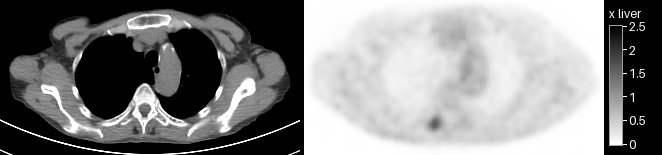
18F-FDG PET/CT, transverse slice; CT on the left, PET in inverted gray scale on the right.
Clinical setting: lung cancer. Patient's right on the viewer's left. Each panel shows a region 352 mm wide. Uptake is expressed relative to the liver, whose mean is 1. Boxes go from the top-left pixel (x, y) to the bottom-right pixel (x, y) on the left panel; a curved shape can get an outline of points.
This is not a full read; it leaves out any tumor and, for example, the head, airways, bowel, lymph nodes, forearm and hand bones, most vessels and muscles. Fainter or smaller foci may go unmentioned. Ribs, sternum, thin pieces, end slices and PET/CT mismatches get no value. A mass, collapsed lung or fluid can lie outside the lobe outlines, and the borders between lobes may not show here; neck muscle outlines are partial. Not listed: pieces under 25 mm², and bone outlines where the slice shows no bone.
Thoracic level.
On this slice:
- Left upper lobe: (159, 30) to (221, 117); mean uptake 0.2 times the liver's
- Right upper lobe: (76, 35) to (153, 117); mean uptake 0.2 times the liver's
- Aorta: (156, 52) to (180, 94); mean uptake 0.6 times the liver's
- Left deep back muscles: (147, 120) to (166, 133)
- Right deep back muscles: (121, 119) to (140, 132)
- Left scapula: outline (246, 78) (254, 82) (255, 90) (239, 101) (228, 129) (222, 130) (221, 124) (217, 122) (215, 125) (197, 127) (189, 134) (190, 128) (202, 119) (221, 115); mean uptake 0.3 times the liver's
- Right scapula: outline (43, 84) (57, 89) (62, 107) (75, 121) (98, 128) (101, 135) (83, 127) (67, 130) (67, 118) (57, 100) (42, 90)
- Sternum: (127, 14) to (170, 29)
- Vertebrae (parts of two levels): (133, 84) to (154, 105) and (148, 105) to (167, 125) and (132, 107) to (140, 116) and (135, 116) to (150, 132) and (121, 118) to (130, 124)
- Right ribs: (73, 54) to (81, 70) and (73, 87) to (77, 97) and (100, 102) to (133, 125) and (81, 106) to (90, 117)
- Left ribs: (218, 52) to (225, 69) and (215, 87) to (221, 99) and (156, 101) to (188, 126) and (198, 108) to (208, 117)
There is a focus of increased uptake in the right deep back muscles (peak uptake 1.6 times the liver's mean), at (128, 120) to (134, 127). At the edge of a vertebra, degenerative change or muscle can take up FDG; infection, inflammation or a tumor can look the same.